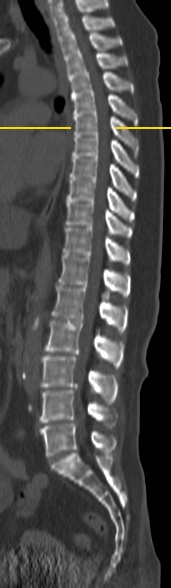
Sagittal CT along the spine; the yellow line, broken over the vertebra, marks the level of the next picture.
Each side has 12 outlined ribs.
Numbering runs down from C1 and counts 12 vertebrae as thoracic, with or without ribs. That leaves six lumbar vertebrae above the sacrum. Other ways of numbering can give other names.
Level: T7.
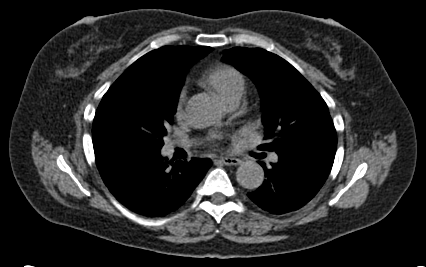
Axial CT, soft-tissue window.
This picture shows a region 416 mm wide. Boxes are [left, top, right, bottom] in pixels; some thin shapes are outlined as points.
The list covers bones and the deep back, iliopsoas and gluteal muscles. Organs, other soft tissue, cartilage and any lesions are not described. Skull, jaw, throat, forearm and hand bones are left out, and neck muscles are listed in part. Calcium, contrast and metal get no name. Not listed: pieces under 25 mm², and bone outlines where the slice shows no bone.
| Structure | Location |
|---|---|
| T7 | [202, 169, 233, 196] and [198, 202, 243, 221] |
| left rib 4 | [278, 52, 303, 71] |
| left rib 5 | [321, 92, 334, 107] |
| left rib 6 | [335, 117, 343, 130] |
| left rib 7 | [331, 148, 341, 179] |
| right rib 4 | [128, 42, 155, 64] |
| right rib 5 | [94, 83, 109, 97] |
| right rib 6 | [85, 105, 93, 121] |
| right rib 7 | [84, 135, 93, 165] |
| right rib 8 | [169, 190, 202, 219] and [116, 205, 155, 224] |
| sternum | [194, 34, 227, 46] |
| left scapula | [330, 163, 366, 203] |
| right scapula | [57, 156, 88, 194] |
| left paraspinal muscles | [224, 214, 264, 234] |
| right paraspinal muscles | [173, 212, 212, 234] |